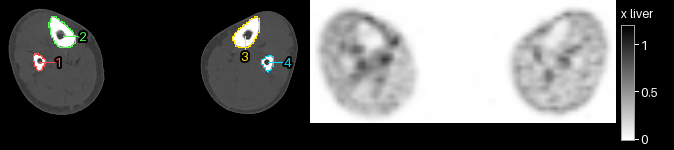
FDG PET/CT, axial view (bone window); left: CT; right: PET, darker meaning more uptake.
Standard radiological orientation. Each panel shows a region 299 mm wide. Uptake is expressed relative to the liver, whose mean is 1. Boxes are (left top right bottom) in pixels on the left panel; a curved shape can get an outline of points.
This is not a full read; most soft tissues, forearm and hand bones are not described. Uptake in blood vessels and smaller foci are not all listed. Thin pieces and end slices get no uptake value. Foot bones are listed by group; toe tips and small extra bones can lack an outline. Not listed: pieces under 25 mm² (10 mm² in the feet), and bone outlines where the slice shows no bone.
The slice passes through the lower legs.
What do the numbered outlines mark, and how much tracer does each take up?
1: right fibula
2: right tibia, mean uptake 0.1 times the liver's
3: left tibia, mean uptake 0.1 times the liver's
4: left fibula